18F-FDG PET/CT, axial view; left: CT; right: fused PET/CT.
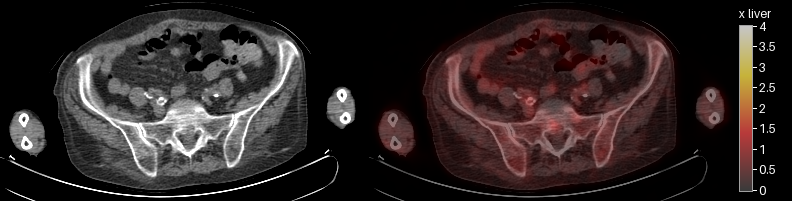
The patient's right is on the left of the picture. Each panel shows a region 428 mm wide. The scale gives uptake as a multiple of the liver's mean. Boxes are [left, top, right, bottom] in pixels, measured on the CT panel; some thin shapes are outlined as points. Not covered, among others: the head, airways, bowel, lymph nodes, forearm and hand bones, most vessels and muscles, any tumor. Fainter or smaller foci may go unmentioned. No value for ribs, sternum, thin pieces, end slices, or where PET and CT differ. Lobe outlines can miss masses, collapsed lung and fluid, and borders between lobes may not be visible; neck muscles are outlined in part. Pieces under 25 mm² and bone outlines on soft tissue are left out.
Pelvis.
The left iliac artery is at [204, 88, 218, 96]. The right iliac artery is at [146, 89, 159, 98]. Left iliac vein at [203, 95, 212, 104]. Right iliac vein at [150, 97, 162, 113]. The left paraspinal muscles are at [194, 150, 221, 172], about 0.3 x liver. Right paraspinal muscles [160, 155, 185, 175]: about 0.3 x liver. Left gluteus maximus [246, 135, 272, 158]: about 0.3 x liver. Right gluteus maximus, [97, 147, 137, 177], about 0.3 x liver. Left gluteus medius, outline 295,67 299,71 298,84 279,119 259,138 249,140 248,135 254,120 283,90, about 0.3 x liver. The right gluteus medius is at outline 67,98 120,135 128,146 128,152 122,153 88,133 68,108, about 0.3 x liver. Right gluteus minimus: [71, 78, 82, 104]. Left iliacus muscle at outline 277,65 281,72 277,83 260,100 238,109 236,105 241,99 269,83. Left psoas muscle, [216, 79, 232, 97], about 0.3 x liver. The right iliacus muscle is at outline 93,92 106,106 133,113 136,118 129,120 110,115 94,101. Right psoas muscle, [129, 87, 146, 106], about 0.4 x liver. Left iliac bone, outline 282,39 290,42 297,54 281,86 250,119 239,159 229,167 223,145 233,125 233,116 259,103 280,81 282,72 279,41, about 0.6 x liver. Right iliac bone, outline 85,55 91,58 89,93 92,100 111,117 140,124 142,136 153,146 156,153 154,176 146,174 138,167 123,133 83,102 76,62, about 0.6 x liver. Sacrum, [140, 106, 233, 158], about 0.6 x liver.